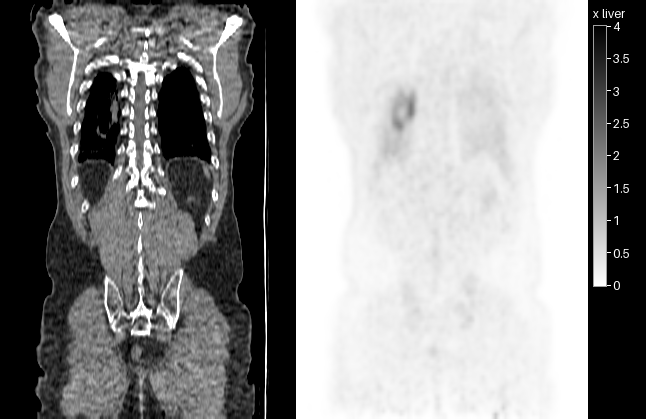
18F-FDG PET/CT, coronal slice; left: CT; right: PET, darker meaning more uptake.
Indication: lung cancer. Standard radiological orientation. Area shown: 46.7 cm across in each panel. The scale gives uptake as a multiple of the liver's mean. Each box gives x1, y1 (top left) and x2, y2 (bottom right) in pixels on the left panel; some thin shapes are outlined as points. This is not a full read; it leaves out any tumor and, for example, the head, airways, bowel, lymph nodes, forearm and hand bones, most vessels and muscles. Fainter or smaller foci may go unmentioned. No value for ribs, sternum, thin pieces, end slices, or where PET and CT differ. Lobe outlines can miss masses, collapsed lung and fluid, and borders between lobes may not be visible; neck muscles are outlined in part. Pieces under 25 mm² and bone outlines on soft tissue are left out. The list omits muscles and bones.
The plane lies in the back part of the trunk.
| Structure | Location | Uptake |
|---|---|---|
| lower lobe of the left lung | x1=158 y1=66 x2=210 y2=158 | about 0.6 x liver |
| lower lobe of the right lung | x1=78 y1=72 x2=118 y2=162 | about 0.7 x liver |
| spleen | x1=203 y1=166 x2=210 y2=177 | - |
Focal uptake in the chest, right of the midline, at x1=110 y1=97 x2=118 y2=118: up to 2.1 x liver. Focal uptake in the chest, right of the midline, next to the lower lobe of the right lung, at x1=97 y1=116 x2=107 y2=130: up to 1.8 x liver.